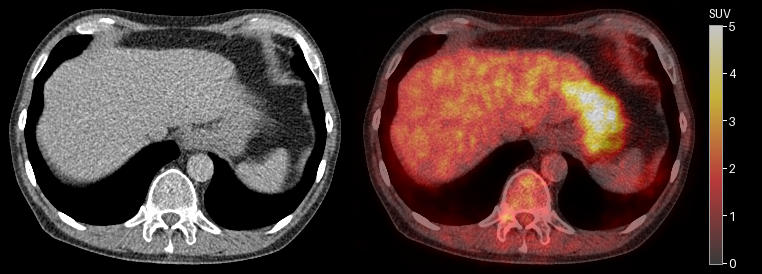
FDG PET/CT, axial view; left: CT; right: fused PET/CT.
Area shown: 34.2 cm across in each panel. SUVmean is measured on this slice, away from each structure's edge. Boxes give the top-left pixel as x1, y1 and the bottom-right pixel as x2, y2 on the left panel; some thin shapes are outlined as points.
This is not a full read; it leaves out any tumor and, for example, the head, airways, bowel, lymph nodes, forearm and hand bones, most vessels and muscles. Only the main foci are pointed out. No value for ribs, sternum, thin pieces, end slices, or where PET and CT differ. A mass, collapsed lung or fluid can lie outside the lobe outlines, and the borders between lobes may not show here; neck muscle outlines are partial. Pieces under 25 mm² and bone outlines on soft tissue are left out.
Lower chest and upper abdomen.
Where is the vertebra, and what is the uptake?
At x1=144 y1=169 x2=196 y2=243; SUVmean 1.9.
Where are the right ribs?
At x1=33 y1=54 x2=47 y2=77 and x1=19 y1=109 x2=26 y2=128 and x1=25 y1=160 x2=35 y2=183 and x1=125 y1=207 x2=146 y2=227 and x1=59 y1=212 x2=84 y2=228.
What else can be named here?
Right lower lobe: outline 51,54 63,59 41,84 41,106 33,121 32,136 39,157 59,183 71,187 92,186 112,177 148,147 173,143 178,149 175,157 156,169 138,210 123,222 88,223 74,219 48,199 34,176 25,124 36,77; SUVmean 0.3
Liver: x1=37 y1=46 x2=241 y2=180; SUVmean 2.1
Left lower lobe: outline 305,78 317,81 326,127 323,153 309,190 298,205 277,222 241,230 217,223 205,205 205,192 214,174 211,155 220,158 236,182 253,194 265,197 289,194 304,180 308,161 318,143 318,127; SUVmean 0.2
Right middle lobe: x1=51 y1=35 x2=87 y2=57
Spleen: x1=236 y1=147 x2=289 y2=193; SUVmean 0.9
Left ribs: x1=305 y1=54 x2=321 y2=82 and x1=325 y1=112 x2=332 y2=130 and x1=318 y1=160 x2=324 y2=180 and x1=194 y1=211 x2=220 y2=233 and x1=270 y1=215 x2=292 y2=231
Stomach: x1=204 y1=97 x2=258 y2=156; SUVmean 3.0; in or next to it: peak above SUV 5, the top of the scale
Aorta: x1=187 y1=154 x2=213 y2=180; SUVmean 1.1
Left upper lobe: x1=291 y1=49 x2=313 y2=79
Inferior vena cava: x1=148 y1=127 x2=166 y2=139
Left deep back muscles: x1=176 y1=235 x2=250 y2=254; SUVmean 1.1
Right deep back muscles: x1=102 y1=229 x2=164 y2=251; SUVmean 1.1